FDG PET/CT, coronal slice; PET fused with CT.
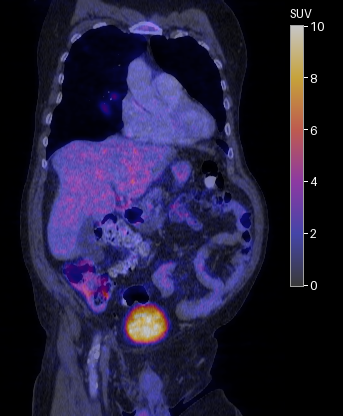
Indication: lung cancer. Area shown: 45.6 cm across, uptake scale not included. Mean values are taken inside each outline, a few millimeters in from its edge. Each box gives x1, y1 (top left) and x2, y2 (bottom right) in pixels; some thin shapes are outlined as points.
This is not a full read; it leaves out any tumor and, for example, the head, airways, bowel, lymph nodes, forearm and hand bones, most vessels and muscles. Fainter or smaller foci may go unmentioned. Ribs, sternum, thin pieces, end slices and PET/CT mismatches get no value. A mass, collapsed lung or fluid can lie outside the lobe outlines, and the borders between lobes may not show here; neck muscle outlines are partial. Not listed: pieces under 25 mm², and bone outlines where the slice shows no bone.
The plane lies in the front part of the trunk.
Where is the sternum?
At x1=130 y1=21 x2=161 y2=35.
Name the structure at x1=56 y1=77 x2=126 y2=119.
Right middle lobe, SUVmean 0.7.
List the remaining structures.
Right iliopsoas: x1=68 y1=322 x2=78 y2=340
Portal and splenic vein: x1=111 y1=172 x2=118 y2=181
Right ventricle: x1=139 y1=88 x2=191 y2=143; SUVmean 1.8
Left upper lobe: x1=150 y1=36 x2=224 y2=130; SUVmean 0.3
Right upper lobe: x1=64 y1=26 x2=144 y2=83; SUVmean 0.5
Gallbladder: x1=77 y1=215 x2=98 y2=261; SUVmean 1.4
Left ventricle: x1=185 y1=109 x2=210 y2=132; SUVmean 1.8
Right atrium: x1=119 y1=92 x2=145 y2=140; SUVmean 1.8
Urinary bladder: x1=129 y1=317 x2=161 y2=342; peak above SUV 10, the top of the scale
Pulmonary artery: x1=152 y1=71 x2=180 y2=89; SUVmean 1.7
Left ribs: x1=178 y1=32 x2=187 y2=36 and x1=198 y1=41 x2=208 y2=50 and x1=214 y1=58 x2=221 y2=68 and x1=221 y1=81 x2=224 y2=89 and x1=223 y1=99 x2=228 y2=108 and x1=225 y1=124 x2=229 y2=134 and x1=228 y1=148 x2=232 y2=156
Myocardium: x1=165 y1=101 x2=215 y2=141; SUVmean 1.9
Right ribs: x1=93 y1=22 x2=104 y2=27 and x1=70 y1=34 x2=80 y2=42 and x1=61 y1=52 x2=67 y2=61 and x1=58 y1=73 x2=62 y2=83 and x1=56 y1=92 x2=61 y2=102 and x1=46 y1=112 x2=51 y2=123 and x1=43 y1=137 x2=47 y2=145 and x1=41 y1=159 x2=45 y2=168
Right femoral vein: x1=99 y1=345 x2=108 y2=366
Left lower lobe: x1=217 y1=141 x2=227 y2=153
Right femoral artery: x1=87 y1=335 x2=100 y2=364
Stomach: x1=171 y1=161 x2=191 y2=185 and x1=135 y1=214 x2=163 y2=231; SUVmean 2.2
Right lower lobe: x1=46 y1=111 x2=121 y2=156; SUVmean 0.3
Aorta: x1=127 y1=58 x2=159 y2=110; SUVmean 1.7
Pancreas: x1=139 y1=187 x2=169 y2=214; SUVmean 2.1
Liver: x1=47 y1=137 x2=175 y2=259; SUVmean 2.8
On PET there is increased uptake at x1=124 y1=304 x2=167 y2=342, in or next to the urinary bladder (peak above SUV 10, the top of the scale).
There is increased uptake outside the named organs at x1=80 y1=285 x2=92 y2=297, x1=101 y1=287 x2=108 y2=297 and x1=101 y1=279 x2=105 y2=282 (brightest of these: peak SUV 6.0 in this picture).